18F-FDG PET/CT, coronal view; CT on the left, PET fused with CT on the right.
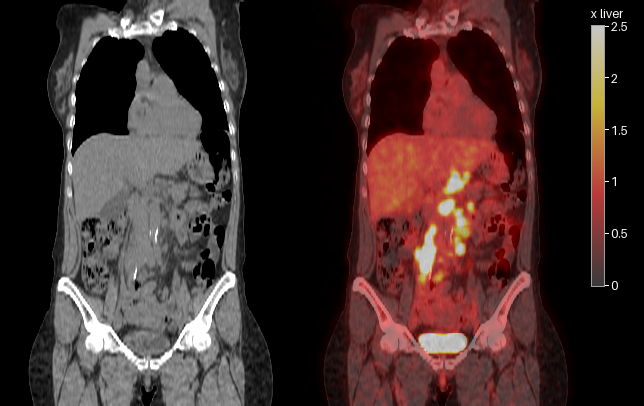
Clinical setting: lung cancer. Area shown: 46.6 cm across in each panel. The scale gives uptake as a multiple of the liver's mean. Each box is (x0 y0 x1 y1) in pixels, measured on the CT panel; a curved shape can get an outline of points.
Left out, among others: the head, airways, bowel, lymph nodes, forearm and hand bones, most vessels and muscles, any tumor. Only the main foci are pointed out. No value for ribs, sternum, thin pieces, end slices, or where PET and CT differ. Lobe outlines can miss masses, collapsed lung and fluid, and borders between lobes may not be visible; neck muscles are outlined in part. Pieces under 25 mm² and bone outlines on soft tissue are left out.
The plane lies in the middle of the trunk.
Anatomy and uptake:
- Bladder: (123 331 169 355); peak above the display maximum of 2.5 x liver
- Gallbladder: (102 194 128 218); about 0.9 x liver
- Liver: (73 134 200 221); here 1.0 times the whole liver's mean
- Lower lobe of the left lung: (215 125 226 130)
- Lower lobe of the right lung: outline 83,125 109,125 110,128 115,128 116,131 121,131 121,133 109,133 108,130 90,133 89,136 85,137 85,140 78,144 73,152 75,128 82,128
- Middle lobe of the right lung: (75 87 132 133); about 0.2 x liver
- Upper lobe of the left lung: (152 31 226 130); about 0.2 x liver
- Upper lobe of the right lung: (76 37 143 93); about 0.2 x liver
- Pancreas: (169 184 187 202); about 0.6 x liver
- Stomach with its contents: (187 150 213 183) and (190 187 198 196); about 0.8 x liver
- Heart muscle: (159 97 201 136); about 0.6 x liver
- Right atrium: (127 91 149 133); about 0.8 x liver
- Left ventricle: (169 103 196 130); about 0.7 x liver
- Right ventricle: (147 106 173 136); about 0.7 x liver
- Aorta: (136 59 157 99) and (150 212 159 239); about 0.8 x liver
- Left common iliac artery: (153 240 161 264)
- Left iliac artery: (173 290 181 314)
- Right iliac artery: (127 269 136 283) and (115 306 119 314)
- Left common iliac vein: (143 247 154 268)
- Left external iliac or femoral vein: (177 315 182 327)
- Right external iliac vein: (114 312 121 330)
- Right common iliac vein: (136 250 143 261)
- IVC: (133 203 148 246)
- Portal or splenic vein: (139 181 145 186)
- Right ventricular outflow tract where it becomes the main pulmonary artery: (154 75 176 99); about 0.7 x liver
- Left gluteus medius: (224 290 238 330); about 0.3 x liver
- Right gluteus medius: (54 300 67 333); about 0.3 x liver
- Left gluteus minimus: (215 294 226 336); about 0.3 x liver
- Right gluteus minimus: (65 294 78 330); about 0.3 x liver
- Left iliopsoas muscle: (177 281 213 321) and (201 344 218 368); about 0.3 x liver
- Right iliopsoas muscle: (81 284 116 324) and (80 353 96 368); about 0.4 x liver
- Left pelvic bone: outline 226,272 231,272 234,275 234,283 233,286 227,286 218,297 209,327 200,327 196,331 192,346 189,349 173,349 169,358 166,358 159,365 159,368 150,368 151,359 160,359 164,353 172,350 186,325 190,325 191,322 198,318 201,309 213,293 218,281 224,277; about 0.6 x liver
- Right pelvic bone: outline 60,278 68,278 71,281 82,299 87,303 88,308 95,315 98,324 111,328 120,343 133,356 136,356 137,359 145,359 147,368 142,368 139,371 138,365 134,364 124,352 110,352 109,349 104,349 100,337 96,336 95,333 91,333 85,327 81,309 78,308 73,297 69,293 65,293 64,289 59,289; about 0.7 x liver
- Left clavicle: (150 9 162 27)
- Right clavicle: (121 19 128 27)
- Left femur: (193 331 210 349); about 0.5 x liver
- Right femur: (86 334 102 352); about 0.6 x liver
- Sternum: (125 22 156 36)
- Right ribs: (93 37 98 46) and (82 59 85 65) and (74 75 78 80) and (72 94 74 105) and (70 116 74 127) and (67 141 71 149) and (68 162 71 174) and (67 187 71 196)
- Left ribs: (174 22 176 27) and (190 31 195 33) and (205 47 209 55) and (212 66 217 71) and (219 81 223 90) and (224 103 228 111) and (229 125 234 133) and (232 150 234 158) and (234 172 236 180)
There is increased uptake outside the named organs at (120 225 140 280), (161 209 171 233) and (161 237 169 255) (brightest of these: peak above the display maximum of 2.5 x liver). Uptake is also increased at (151 172 168 193), (144 200 158 214) and (169 175 173 180) (brightest of these: peak above the display maximum of 2.5 x liver).